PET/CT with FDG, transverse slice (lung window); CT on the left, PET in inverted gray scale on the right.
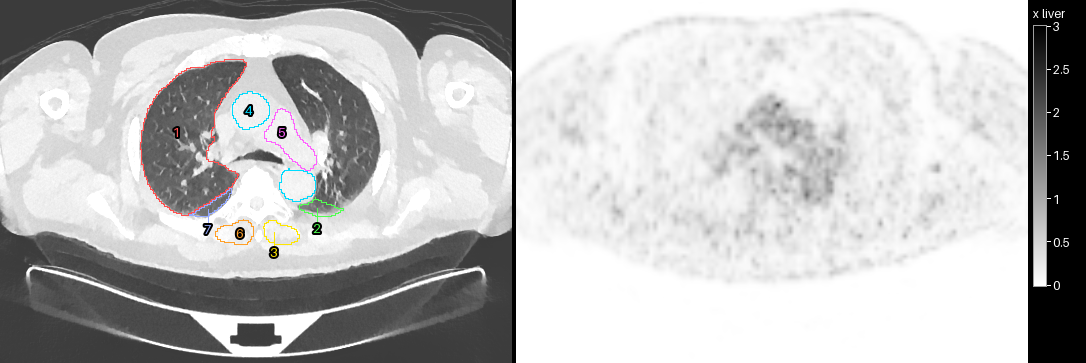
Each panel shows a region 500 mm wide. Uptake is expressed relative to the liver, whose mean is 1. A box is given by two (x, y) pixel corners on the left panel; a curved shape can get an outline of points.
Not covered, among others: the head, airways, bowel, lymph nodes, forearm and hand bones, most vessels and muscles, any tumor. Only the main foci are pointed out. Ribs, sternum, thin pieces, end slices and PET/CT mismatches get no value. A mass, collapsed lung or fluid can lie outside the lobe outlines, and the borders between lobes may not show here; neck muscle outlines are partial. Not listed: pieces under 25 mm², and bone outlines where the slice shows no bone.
Thoracic level.
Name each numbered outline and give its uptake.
1: right upper lobe, mean uptake 0.2 times the liver's
2: left lower lobe
3: left deep back muscles, mean uptake 0.3 times the liver's
4: aorta, mean uptake 0.9 times the liver's
5: pulmonary artery, mean uptake 0.8 times the liver's
6: right deep back muscles, mean uptake 0.5 times the liver's
7: right lower lobe
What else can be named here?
Left upper lobe: (273, 53)-(380, 207); mean uptake 0.2 times the liver's
Left humerus: (447, 81)-(475, 107); mean uptake 0.3 times the liver's
Right humerus: (38, 88)-(68, 118); mean uptake 0.3 times the liver's
Left scapula: outline (421, 190) (429, 191) (429, 198) (424, 206) (420, 210) (408, 213) (392, 233) (385, 233) (388, 227) (392, 227) (401, 218) (410, 200); mean uptake 0.6 times the liver's
Right scapula: outline (95, 193) (105, 200) (117, 221) (132, 234) (131, 238) (124, 236) (111, 219) (96, 213) (90, 206) (87, 197); mean uptake 0.5 times the liver's
Sternum: (239, 35)-(271, 56)
Vertebrae (parts of two levels): (226, 168)-(288, 222) and (255, 229)-(262, 241); mean uptake 0.5 times the liver's
Right ribs: (175, 51)-(199, 73) and (129, 119)-(139, 181) and outline (238, 189) (239, 199) (228, 213) (198, 232) (188, 233) (161, 219) (161, 214) (191, 222) (207, 219) (218, 212)
Left ribs: (363, 82)-(384, 113) and (372, 152)-(388, 195) and (275, 192)-(291, 214)